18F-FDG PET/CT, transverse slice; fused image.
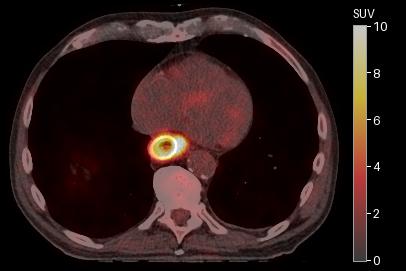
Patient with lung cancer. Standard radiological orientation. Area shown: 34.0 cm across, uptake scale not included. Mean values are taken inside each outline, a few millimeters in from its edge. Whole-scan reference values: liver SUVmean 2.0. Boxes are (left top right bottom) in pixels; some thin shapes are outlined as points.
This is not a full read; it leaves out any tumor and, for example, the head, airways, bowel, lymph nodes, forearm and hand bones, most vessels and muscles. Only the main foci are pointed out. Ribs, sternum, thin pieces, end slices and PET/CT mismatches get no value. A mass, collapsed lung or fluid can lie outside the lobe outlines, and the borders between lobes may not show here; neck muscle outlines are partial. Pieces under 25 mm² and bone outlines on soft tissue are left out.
The slice passes through the chest.
Anatomy and uptake:
- Left lower lobe: (208 93 318 227); SUVmean 0.3, well below the liver
- Right lower lobe: (28 91 152 238); SUVmean 0.4, well below the liver
- Right middle lobe: (37 40 172 124); SUVmean 0.2, well below the liver
- Left upper lobe: (200 36 307 121); SUVmean 0.2, well below the liver
- Myocardium: outline 228,73 241,74 249,80 255,91 256,110 247,135 236,144 222,145 217,140 235,134 245,118 246,96 242,86 230,82 209,101 200,102 190,110 188,106 197,94; SUVmean 1.4, below the liver
- Left atrium: (185 119 216 142); SUVmean 1.2, below the liver
- Right atrium: (130 73 184 132); SUVmean 1.2, below the liver
- Left ventricle: (190 83 245 139); SUVmean 1.4, below the liver
- Right ventricle: (165 56 229 107); SUVmean 1.3, below the liver
- Aorta: (188 150 216 176); SUVmean 1.4, below the liver
- Left deep back muscles: (185 233 238 250); SUVmean 0.8
- Right deep back muscles: (128 230 175 250); SUVmean 0.8
- Sternum: (159 28 190 41)
- Vertebrae (parts of two levels): (154 166 201 224) and (168 223 198 242); SUVmean 1.6
- Right ribs: (73 34 84 47) and (23 97 32 125) and (23 148 32 170) and (31 185 44 209) and (139 203 162 229) and (63 230 101 247)
- Left ribs: outline 263,33 272,37 286,49 298,63 302,72 306,74 306,79 303,79 275,48 263,42 261,36 and (317 113 326 136) and (313 153 322 172) and (300 182 312 204) and (199 205 227 233) and (260 220 289 239)
There is a focus of increased uptake in the chest, near the midline, next to the right lower lobe and the right atrium (peak above SUV 10, the top of the scale), at (147 131 189 162).